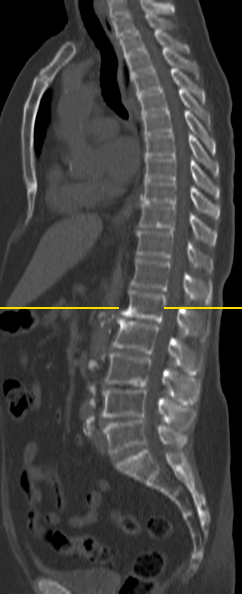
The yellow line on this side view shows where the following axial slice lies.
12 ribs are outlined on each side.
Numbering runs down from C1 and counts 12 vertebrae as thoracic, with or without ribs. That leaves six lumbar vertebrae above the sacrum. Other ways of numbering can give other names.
Level: L2.
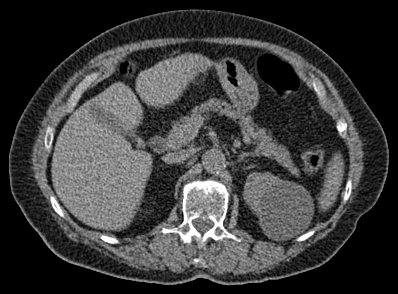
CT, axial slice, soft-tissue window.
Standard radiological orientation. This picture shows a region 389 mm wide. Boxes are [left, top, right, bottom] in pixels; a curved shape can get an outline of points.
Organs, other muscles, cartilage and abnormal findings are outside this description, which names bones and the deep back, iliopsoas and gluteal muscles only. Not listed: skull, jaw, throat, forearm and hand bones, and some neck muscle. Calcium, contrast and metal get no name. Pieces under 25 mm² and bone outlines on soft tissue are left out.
On this slice:
L2: [162, 181, 234, 240]
Left rib 10: [338, 124, 346, 135]
Left rib 11: [345, 181, 351, 198]
Left rib 12: [298, 232, 314, 240]
Right rib 10: [45, 127, 52, 146]
Right rib 11: [51, 196, 61, 215]
Right rib 12: [101, 236, 117, 243]
Left paraspinal muscles: [207, 241, 275, 271]
Right paraspinal muscles: [124, 236, 195, 269]
Left psoas muscle: [230, 204, 237, 225]
Right psoas muscle: [170, 210, 175, 218]